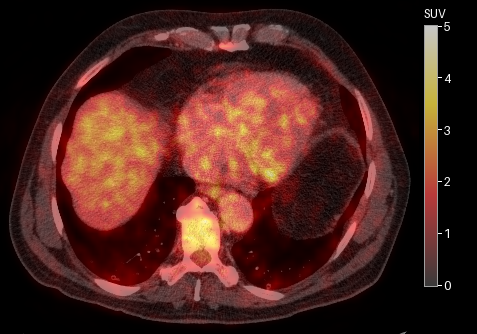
PET/CT with FDG, axial view; fused image.
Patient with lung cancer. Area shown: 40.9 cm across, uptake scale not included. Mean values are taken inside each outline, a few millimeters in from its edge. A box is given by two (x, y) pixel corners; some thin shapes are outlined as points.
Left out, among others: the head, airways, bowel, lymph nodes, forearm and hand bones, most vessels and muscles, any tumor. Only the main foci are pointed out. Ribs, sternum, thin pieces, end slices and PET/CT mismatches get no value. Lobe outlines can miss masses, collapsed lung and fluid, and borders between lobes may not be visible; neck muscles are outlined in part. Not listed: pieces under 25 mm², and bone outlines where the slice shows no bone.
Lower chest and upper abdomen.
| Structure | Location | Uptake |
|---|---|---|
| liver | (61, 92)-(165, 228) | mean SUV 2.4 |
| lower lobe of the left lung | outline (364, 180) (362, 195) (321, 264) (305, 275) (302, 273) (305, 266) (302, 265) (297, 280) (277, 287) (273, 287) (270, 281) (259, 285) (247, 277) (233, 256) (232, 248) (251, 229) (255, 231) (252, 203) (259, 192) (269, 189) (271, 219) (267, 223) (277, 239) (303, 242) (330, 235) (334, 240) (338, 222) | mean SUV 0.5 |
| lower lobe of the right lung | (56, 168)-(194, 284) and outline (70, 109) (74, 109) (74, 116) (72, 117) (68, 138) (64, 142) (63, 155) (58, 165) (56, 157) (58, 156) (59, 140) | mean SUV 0.7 |
| middle lobe of the right lung | outline (146, 46) (168, 49) (168, 53) (136, 68) (126, 81) (114, 88) (98, 91) (85, 98) (75, 110) (72, 108) (81, 89) (99, 71) (124, 52) | mean SUV 0.3 |
| upper lobe of the left lung | (341, 88)-(365, 147) | - |
| heart muscle | (235, 91)-(320, 181) | mean SUV 2.1 |
| right atrium | (175, 103)-(228, 176) | mean SUV 2.0 |
| left ventricle | outline (296, 108) (303, 108) (303, 116) (285, 134) (272, 158) (260, 167) (250, 168) (247, 165) (250, 152) (274, 136) | - |
| right ventricle | (201, 71)-(305, 142) | mean SUV 1.8 |
| aorta | (219, 192)-(252, 231) | mean SUV 2.1 |
| IVC | (182, 157)-(217, 181) | - |
| left paraspinal muscles | (202, 277)-(249, 305) | mean SUV 0.7 |
| right paraspinal muscles | (149, 277)-(192, 301) | mean SUV 0.6 |
| sternum | (219, 33)-(244, 50) | - |
| vertebrae (parts of two levels) | (165, 207)-(232, 286) and (194, 280)-(199, 299) | mean SUV 3.1 |
| right ribs | (78, 59)-(108, 85) and (52, 123)-(61, 159) and (52, 197)-(61, 233) and (162, 268)-(168, 278) and (96, 280)-(138, 295) | - |
| left ribs | (355, 89)-(371, 139) and (366, 162)-(374, 196) and (333, 223)-(355, 258) and (229, 267)-(237, 283) and (246, 286)-(281, 299) | - |